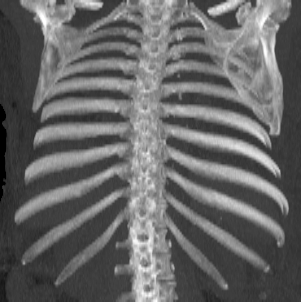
CT, coronal projection of the back half of the rib cage (maximum intensity).
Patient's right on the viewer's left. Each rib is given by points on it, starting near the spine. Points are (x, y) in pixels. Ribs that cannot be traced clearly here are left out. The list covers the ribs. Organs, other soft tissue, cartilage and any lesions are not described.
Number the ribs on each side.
Right rib 1: (129, 8)
Right rib 2: (128, 18) (105, 22) (87, 30)
Right rib 3: (127, 31) (107, 32) (86, 41)
Right rib 4: (126, 47) (105, 46) (84, 52)
Right rib 5: (124, 65) (102, 65) (82, 66)
Right rib 6: (120, 84) (99, 83) (78, 84)
Right rib 7: (117, 105) (96, 105) (75, 105)
Right rib 8: (117, 128) (96, 129) (75, 130)
Right rib 9: (117, 149) (96, 153) (75, 158)
Right rib 10: (117, 168) (96, 179) (75, 189)
Right rib 11: (116, 195) (95, 208) (75, 222)
Right rib 12: (116, 222) (97, 245) (78, 260)
Left rib 1: (188, 7) (205, 26)
Left rib 2: (186, 17)
Left rib 3: (186, 31)
Left rib 4: (184, 46) (205, 50)
Left rib 5: (182, 65) (202, 67) (221, 73)
Left rib 6: (177, 88) (199, 87) (219, 90)
Left rib 7: (175, 110) (196, 112) (217, 115)
Left rib 8: (175, 131) (196, 137) (217, 143)
Left rib 9: (176, 155) (196, 165) (217, 170)
Left rib 10: (175, 176) (196, 190) (216, 199)
Left rib 11: (175, 203) (195, 218) (217, 233)
Left rib 12: (175, 231) (198, 257) (221, 282)